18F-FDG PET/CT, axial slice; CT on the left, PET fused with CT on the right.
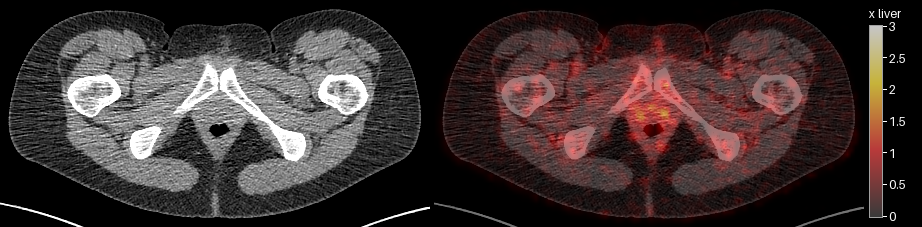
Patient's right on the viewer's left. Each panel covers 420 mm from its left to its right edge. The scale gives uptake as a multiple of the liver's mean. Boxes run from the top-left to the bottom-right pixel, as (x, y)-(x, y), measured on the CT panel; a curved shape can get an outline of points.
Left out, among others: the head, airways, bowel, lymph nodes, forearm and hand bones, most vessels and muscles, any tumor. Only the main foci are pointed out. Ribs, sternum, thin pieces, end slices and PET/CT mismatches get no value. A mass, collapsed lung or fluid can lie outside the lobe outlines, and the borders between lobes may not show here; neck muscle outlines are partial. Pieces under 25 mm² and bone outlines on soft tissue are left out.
Pelvis.
[{"structure": "left gluteus maximus", "location": "outline (356, 118) (363, 121) (357, 142) (323, 173) (290, 187) (261, 193) (250, 194) (242, 187) (241, 177) (245, 169) (271, 161) (300, 163) (325, 138)", "uptake": "mean uptake 0.2 times the liver's"}, {"structure": "right gluteus maximus", "location": "outline (71, 115) (103, 131) (122, 154) (133, 160) (170, 160) (184, 164) (194, 171) (194, 182) (189, 187) (173, 190) (136, 182) (108, 170) (71, 140) (67, 128)", "uptake": "mean uptake 0.2 times the liver's"}, {"structure": "left iliopsoas", "location": "(304, 66)-(324, 83)", "uptake": "mean uptake 0.3 times the liver's"}, {"structure": "right iliopsoas", "location": "(114, 64)-(132, 82)", "uptake": "mean uptake 0.3 times the liver's"}, {"structure": "left ischium and pubic bone", "location": "outline (227, 66) (232, 66) (241, 90) (262, 114) (276, 126) (303, 135) (304, 150) (297, 160) (287, 159) (279, 141) (240, 103) (221, 90) (221, 74)", "uptake": "mean uptake 0.7 times the liver's"}, {"structure": "right pubic bone", "location": "outline (207, 63) (217, 71) (217, 90) (189, 110) (171, 116) (193, 91)", "uptake": "mean uptake 0.9 times the liver's"}, {"structure": "right ischium", "location": "(130, 126)-(163, 159)", "uptake": "mean uptake 0.7 times the liver's"}, {"structure": "left femur", "location": "(318, 74)-(367, 114)", "uptake": "mean uptake 0.4 times the liver's"}, {"structure": "right femur", "location": "(68, 75)-(120, 116)", "uptake": "mean uptake 0.5 times the liver's"}]